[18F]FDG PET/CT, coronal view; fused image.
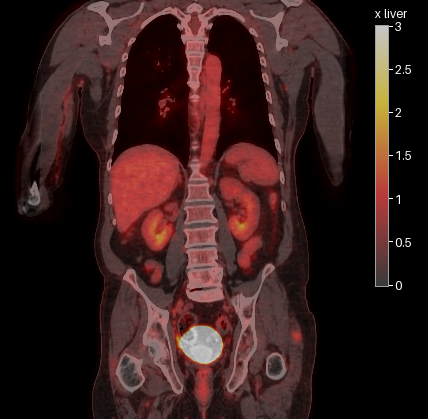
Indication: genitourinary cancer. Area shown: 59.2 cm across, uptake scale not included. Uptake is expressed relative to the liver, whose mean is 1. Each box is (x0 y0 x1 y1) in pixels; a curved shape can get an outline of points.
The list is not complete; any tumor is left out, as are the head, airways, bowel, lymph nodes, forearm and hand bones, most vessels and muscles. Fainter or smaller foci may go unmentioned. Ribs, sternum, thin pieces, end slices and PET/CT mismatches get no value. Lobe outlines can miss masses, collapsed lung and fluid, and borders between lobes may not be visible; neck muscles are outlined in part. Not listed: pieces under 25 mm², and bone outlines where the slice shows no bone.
The plane lies in the middle of the trunk.
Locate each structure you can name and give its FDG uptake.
On this slice:
Right adrenal gland: (173 173 181 191)
Urinary bladder: (191 344 211 361); peak over 3 x liver, where the scale ends
Left kidney: (219 179 259 241); mean uptake 1.0 times the liver's
Right kidney: (141 211 171 251) and (166 205 173 210); mean uptake 1.2 times the liver's
Liver: (111 145 178 232); mean uptake on this slice 1.0 times the whole liver's mean
Left lower lobe: (216 69 277 160); mean uptake 0.2 times the liver's
Right lower lobe: (112 69 188 167); mean uptake 0.2 times the liver's
Left upper lobe: (207 16 260 71); mean uptake 0.2 times the liver's
Right upper lobe: (124 16 185 90); mean uptake 0.2 times the liver's
Spleen: (225 145 278 185); mean uptake 0.8 times the liver's
Aorta: (199 56 220 169); mean uptake 1.0 times the liver's
Left deep back muscles: (202 0 213 6)
Right deep back muscles: (175 0 185 6)
Left gluteus maximus: outline 295,331 300,338 300,356 296,366 289,405 286,407 282,418 260,418 257,404 263,394 270,388 282,384 293,373 291,349 293,343 292,335; mean uptake 0.2 times the liver's
Right gluteus maximus: (123 406 131 418)
Left gluteus medius: (258 272 290 352); mean uptake 0.2 times the liver's
Right gluteus medius: (111 283 136 356); mean uptake 0.2 times the liver's
Left gluteus minimus: (255 316 266 349)
Right gluteus minimus: outline 139,303 143,303 145,306 148,315 147,324 143,337 136,348 126,352 125,350 134,339 138,327; mean uptake 0.3 times the liver's
Left psoas: (216 202 234 267); mean uptake 0.2 times the liver's
Left iliacus: (239 278 257 293); mean uptake 0.2 times the liver's
Right psoas: (167 212 184 279); mean uptake 0.2 times the liver's
Right iliopsoas: (139 280 170 307); mean uptake 0.2 times the liver's
Left ilium, acetabulum and ischium: outline 267,264 273,265 273,269 260,287 254,302 256,348 247,362 247,371 242,383 233,392 228,392 226,382 232,376 235,350 242,330 242,322 238,317 239,296 241,294 244,297 254,295 261,285 261,275; mean uptake 0.4 times the liver's
Right ilium, acetabulum and ischium: outline 129,268 134,270 138,285 150,301 167,312 166,333 172,350 172,365 179,383 183,385 182,392 174,392 166,375 154,361 154,356 152,355 154,350 144,342 144,333 149,318 148,308 144,297 132,288 129,282 123,279 123,275; mean uptake 0.4 times the liver's
Sacrum: (187 289 223 301) and (232 296 235 305); mean uptake 0.5 times the liver's
Left femur: (267 353 285 378); mean uptake 0.1 times the liver's
Right femur: (116 343 158 392); mean uptake 0.1 times the liver's
Right humerus: (29 182 39 204); mean uptake 0.1 times the liver's
Left scapula: outline 279,12 283,12 283,15 278,26 278,34 280,37 285,38 287,43 286,46 278,50 276,47 277,34 273,23 250,15 258,13 265,18 271,18 and (281 0 301 6); mean uptake 0.3 times the liver's
Right scapula: outline 97,1 105,1 108,4 105,11 111,18 115,19 123,16 125,18 126,15 137,12 141,6 141,9 136,15 132,16 131,20 124,18 114,26 109,44 100,44 100,35 106,35 109,28 103,16 89,8 90,4; mean uptake 0.3 times the liver's
Vertebrae (parts of 14 levels): (186 3 202 12) and (175 7 190 22) and (198 7 215 22) and (181 23 206 39) and (185 41 204 53) and (186 56 202 68) and (188 70 199 83) and (189 85 198 88) and (193 95 196 97) and (193 158 196 160) and (189 164 206 179) and (185 183 213 201) and (185 205 216 223) and (184 226 216 247) and (186 248 217 267) and (187 268 222 288); mean uptake 0.6 times the liver's
Right ribs: outline 167,7 171,7 173,10 172,14 171,12 167,12 166,14 157,15 156,17 152,18 147,22 143,27 141,27 142,23 147,19 151,16 156,15 157,13 162,12 and (178 23 182 28) and (181 35 184 41) and (128 38 135 46) and (122 53 127 61) and (120 67 125 77) and (117 85 122 96) and (115 105 119 116) and (112 130 117 143) and (107 160 110 170) and (109 193 111 203) and (113 220 115 223)
Left ribs: outline 219,9 231,10 232,12 235,12 238,15 242,16 244,21 230,14 218,15 216,14 216,12 and (207 23 211 28) and (250 28 256 36) and (205 38 207 43) and (256 42 263 52) and (261 57 265 66) and (262 73 267 84) and (266 91 271 103) and (268 114 274 125) and (274 139 280 153) and (280 171 284 184) and (282 202 284 210)
On PET there is increased uptake at (179 325 222 362), in or next to the urinary bladder (peak over 3 x liver, where the scale ends). The bladder's area of uptake on PET is larger than its outline on the CT.